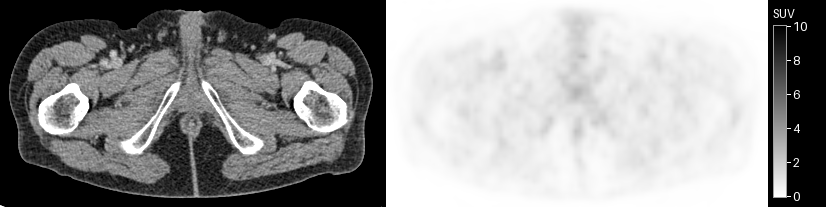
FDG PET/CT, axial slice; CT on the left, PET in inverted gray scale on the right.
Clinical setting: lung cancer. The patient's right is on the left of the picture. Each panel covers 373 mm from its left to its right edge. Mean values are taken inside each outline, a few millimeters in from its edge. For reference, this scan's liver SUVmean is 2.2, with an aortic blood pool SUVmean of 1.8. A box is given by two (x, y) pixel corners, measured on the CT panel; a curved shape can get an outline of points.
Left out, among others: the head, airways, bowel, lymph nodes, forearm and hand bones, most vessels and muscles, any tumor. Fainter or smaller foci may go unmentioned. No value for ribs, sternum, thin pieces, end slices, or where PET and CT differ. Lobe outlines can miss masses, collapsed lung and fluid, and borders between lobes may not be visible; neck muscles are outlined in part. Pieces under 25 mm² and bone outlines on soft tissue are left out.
The slice passes through the pelvis.
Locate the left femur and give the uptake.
At (294, 81)-(347, 132); SUVmean about 0.6.
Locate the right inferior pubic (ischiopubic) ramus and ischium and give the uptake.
Outline (176, 82) (177, 92) (158, 121) (149, 143) (135, 154) (122, 149) (121, 142) (132, 138) (149, 123) (167, 90); SUVmean about 0.9.
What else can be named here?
Left gluteus maximus: (224, 136)-(342, 178); SUVmean about 0.7
Right gluteus maximus: (49, 141)-(165, 180); SUVmean about 0.7
Right femur: (37, 83)-(88, 134); SUVmean about 0.6
Left inferior pubic (ischiopubic) ramus and ischium: outline (201, 81) (211, 85) (229, 117) (242, 130) (260, 139) (263, 144) (260, 149) (244, 154) (235, 146) (221, 116) (202, 89); SUVmean about 0.9
Left iliopsoas: (283, 71)-(305, 89); SUVmean about 1.1
Right iliopsoas: (75, 68)-(98, 90); SUVmean about 1.0